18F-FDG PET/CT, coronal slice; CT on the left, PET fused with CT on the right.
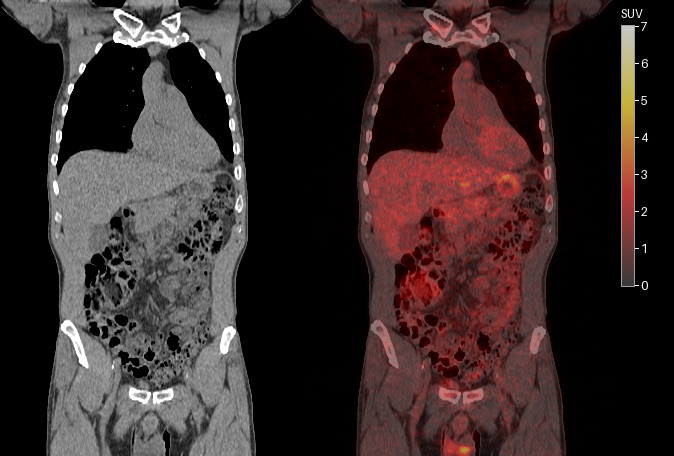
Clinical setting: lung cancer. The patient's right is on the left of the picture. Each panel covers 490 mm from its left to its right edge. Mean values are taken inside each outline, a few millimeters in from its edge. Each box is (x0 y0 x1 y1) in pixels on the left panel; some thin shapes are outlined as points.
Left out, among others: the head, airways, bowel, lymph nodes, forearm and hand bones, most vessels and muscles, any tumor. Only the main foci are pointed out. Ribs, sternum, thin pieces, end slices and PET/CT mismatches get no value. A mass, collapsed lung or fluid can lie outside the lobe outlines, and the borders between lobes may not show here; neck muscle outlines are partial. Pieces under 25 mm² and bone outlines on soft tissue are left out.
The plane lies in the middle of the trunk.
Structures:
- Urinary bladder: (139 381 148 387)
- Gallbladder: (88 223 108 252); SUVmean 1.4
- Liver: (58 150 198 264); SUVmean 1.8
- Left lower lobe: (218 135 231 160)
- Right lower lobe: outline 65,116 81,122 88,128 101,133 110,141 114,141 128,149 126,151 109,151 98,147 79,149 62,161 58,172 57,161; SUVmean 0.3
- Right middle lobe: (65 105 140 147); SUVmean 0.3
- Left upper lobe: (168 43 229 142); SUVmean 0.3
- Right upper lobe: (68 41 148 108); SUVmean 0.4
- Pancreas: (134 195 178 234); SUVmean 1.8
- Stomach: (183 176 212 198); SUVmean 2.1
- Myocardium: outline 174,120 195,122 197,126 210,133 217,143 219,152 218,160 213,166 197,166 192,162 181,159 174,153 169,145 168,138 168,129; SUVmean 1.8
- Right atrium: (130 107 157 155); SUVmean 1.0
- Left ventricle: (182 129 215 164); SUVmean 1.3
- Right ventricle: (149 126 184 162); SUVmean 1.1
- Aorta: (143 62 166 119); SUVmean 1.0
- Left external iliac or femoral artery: (185 366 191 380)
- Right external iliac artery: (112 358 118 369)
- Left external iliac or femoral vein: (183 375 191 397)
- Right external iliac or femoral vein: (110 366 120 401)
- Junction of the right ventricular outflow tract and the main pulmonary artery: (165 84 193 121); SUVmean 0.9
- Right gluteus medius: (57 349 62 371)
- Right gluteus minimus: (65 338 74 369); SUVmean 0.6
- Left iliopsoas: (193 336 221 406); SUVmean 0.7
- Right iliopsoas: (79 334 111 412); SUVmean 0.6
- Left ilium: (220 327 234 354); SUVmean 1.1
- Left pubic bone: (153 388 172 404); SUVmean 1.6
- Right ilium: outline 65,319 68,319 76,328 76,333 83,347 87,367 80,363 72,340 61,327; SUVmean 1.0
- Right pubic bone: (129 387 149 402); SUVmean 1.6
- Left clavicle: (162 13 179 33); SUVmean 1.3
- Right clavicle: (114 9 141 37); SUVmean 1.1
- Sternum: (137 28 171 46)
- Right ribs: (113 32 128 44) and (94 43 100 52) and (79 64 84 74) and (68 84 73 93) and (62 105 67 115) and (56 131 61 142) and (51 154 56 164) and (53 182 57 192) and (55 212 60 219)
- Left ribs: (183 34 187 40) and (199 49 204 57) and (216 73 220 82) and (225 94 229 104) and (229 120 234 130) and (233 144 238 153) and (235 167 240 179) and (235 195 242 211)
Focal uptake in the region below the hip bones, near the midline, at (151 448 156 451): peak SUV 4.3 in this picture.